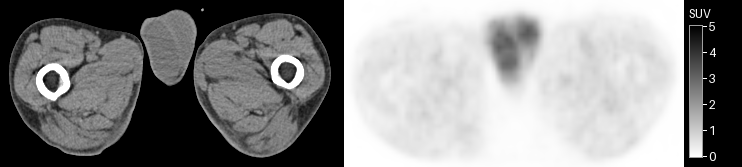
18F-FDG PET/CT, axial view; left: CT; right: PET, darker meaning more uptake.
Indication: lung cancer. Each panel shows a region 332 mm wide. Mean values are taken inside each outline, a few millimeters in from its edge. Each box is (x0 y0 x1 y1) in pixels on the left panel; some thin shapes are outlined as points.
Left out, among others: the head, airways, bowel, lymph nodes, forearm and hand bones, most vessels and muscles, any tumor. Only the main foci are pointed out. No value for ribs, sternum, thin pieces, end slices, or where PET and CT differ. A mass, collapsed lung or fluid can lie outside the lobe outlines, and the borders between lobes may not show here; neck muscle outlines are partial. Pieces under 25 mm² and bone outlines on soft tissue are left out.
Upper thighs.
[{"structure": "left gluteus maximus", "location": "(261 107 292 135)", "uptake": "mean SUV 0.6"}, {"structure": "right gluteus maximus", "location": "(47 117 98 144)", "uptake": "mean SUV 0.5"}, {"structure": "left femur", "location": "(271 54 303 88)", "uptake": "mean SUV 0.5"}, {"structure": "right femur", "location": "(36 63 69 100)", "uptake": "mean SUV 0.4"}]